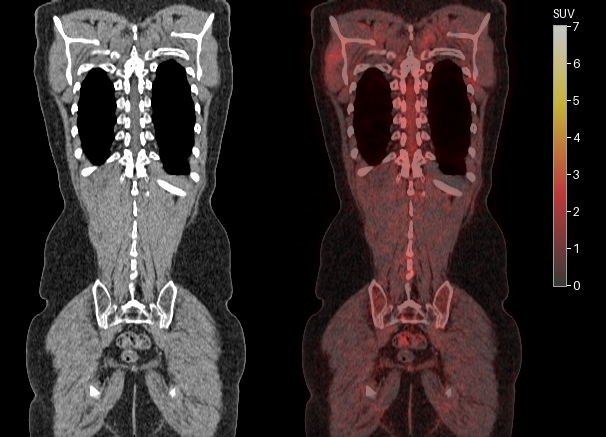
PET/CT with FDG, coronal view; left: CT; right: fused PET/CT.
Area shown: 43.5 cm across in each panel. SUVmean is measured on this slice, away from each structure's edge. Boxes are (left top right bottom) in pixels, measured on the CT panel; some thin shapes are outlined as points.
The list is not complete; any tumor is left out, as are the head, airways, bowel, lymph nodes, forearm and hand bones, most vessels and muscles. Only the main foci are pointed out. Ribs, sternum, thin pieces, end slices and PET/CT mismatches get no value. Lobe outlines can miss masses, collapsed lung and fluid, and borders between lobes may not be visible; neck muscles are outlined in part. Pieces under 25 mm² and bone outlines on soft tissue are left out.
The plane lies in the back part of the trunk.
On this slice:
- Left lower lobe: (151 60 194 140); SUVmean 0.2
- Right lower lobe: (77 69 114 142); SUVmean 0.3
- Left deep back muscles: (136 182 183 301) and (136 26 157 53); SUVmean 0.8
- Right deep back muscles: (81 167 131 303) and (110 26 131 63); SUVmean 0.8
- Left gluteus maximus: (148 289 219 436); SUVmean 0.7
- Right gluteus maximus: (49 287 121 436); SUVmean 0.7
- Left ilium: (157 279 175 327); SUVmean 1.2
- Left ischium: (169 388 173 397)
- Right ilium: (92 279 110 323); SUVmean 1.3
- Right ischium: (90 386 98 397)
- Sacrum: (104 293 161 327); SUVmean 1.0
- Left scapula: outline 210,15 212,15 211,23 200,41 198,53 200,76 197,78 198,43 194,38 179,37 177,34 198,34
- Right scapula: outline 54,17 57,17 67,38 97,41 97,44 93,42 69,43 70,83 66,78 68,58 66,57 65,41 54,23
- Vertebrae (parts of 16 levels): (132 26 135 29) and (132 30 135 38) and (131 47 136 55) and (145 51 153 59) and (111 53 119 59) and (124 56 143 68) and (115 68 147 78) and (138 79 143 93) and (124 81 129 93) and (125 101 129 112) and (139 101 143 112) and (125 118 129 128) and (140 118 144 127) and (124 133 129 145) and (140 133 145 145) and (118 150 133 177) and (135 150 148 175) and (120 174 124 181) and (145 174 147 181) and (131 180 137 194) and (134 201 135 215) and (132 221 135 237) and (131 240 136 256) and (131 259 135 269) and (130 274 135 278); SUVmean 1.5
- Right ribs: (77 64 91 74) and (101 64 115 72) and (114 79 122 89) and (73 83 79 93) and (116 98 123 108) and (71 105 76 113) and (117 113 123 123) and (71 128 76 136) and (116 131 123 138) and (75 148 80 158) and (108 154 119 160) and (82 167 93 175)
- Left ribs: (155 49 188 59) and (149 62 156 70) and (186 68 194 78) and (145 79 151 89) and (191 84 196 95) and (145 98 150 108) and (195 103 199 113) and (144 113 150 123) and (195 124 199 132) and (145 131 152 142) and (193 148 198 157) and (149 152 158 158) and (191 173 198 181) and outline 158,180 162,180 163,182 166,182 174,188 181,189 184,194 176,194 172,190 166,190 158,183